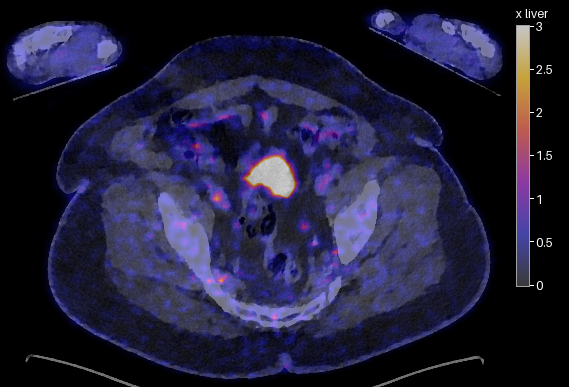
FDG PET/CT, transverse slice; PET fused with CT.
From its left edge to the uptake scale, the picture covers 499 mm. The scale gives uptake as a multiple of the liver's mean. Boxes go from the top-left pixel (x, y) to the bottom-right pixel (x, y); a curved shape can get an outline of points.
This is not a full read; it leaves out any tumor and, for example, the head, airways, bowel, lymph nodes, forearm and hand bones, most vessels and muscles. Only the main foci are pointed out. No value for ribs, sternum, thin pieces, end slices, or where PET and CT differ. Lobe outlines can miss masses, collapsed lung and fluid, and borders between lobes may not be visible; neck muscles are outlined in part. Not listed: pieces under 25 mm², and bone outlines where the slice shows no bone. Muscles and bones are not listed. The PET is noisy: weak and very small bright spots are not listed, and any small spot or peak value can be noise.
Pelvis.
Outlined structures:
- Urinary bladder: (253, 152) to (292, 196); peak above 3 times the liver's mean, the top of the scale
- Left external iliac artery: (329, 167) to (339, 178)
- Right external iliac artery: (201, 175) to (211, 183)
- Left external iliac vein: (314, 173) to (331, 195); mean uptake 0.9 times the liver's
- Right iliac vein: (209, 184) to (228, 212); mean uptake 1.4 times the liver's